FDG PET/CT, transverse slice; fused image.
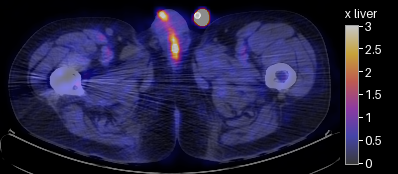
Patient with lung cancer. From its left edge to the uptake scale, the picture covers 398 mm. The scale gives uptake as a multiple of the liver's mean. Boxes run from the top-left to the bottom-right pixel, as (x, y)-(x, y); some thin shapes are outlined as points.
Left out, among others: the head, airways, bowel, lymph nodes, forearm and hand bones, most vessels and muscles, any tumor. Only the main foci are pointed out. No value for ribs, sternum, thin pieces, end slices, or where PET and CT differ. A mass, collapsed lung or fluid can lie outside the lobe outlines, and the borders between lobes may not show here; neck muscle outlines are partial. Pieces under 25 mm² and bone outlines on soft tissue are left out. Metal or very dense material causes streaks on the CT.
Upper thighs.
[{"structure": "left gluteus maximus", "location": "(225, 107)-(277, 143)", "uptake": "about 0.3 x liver"}, {"structure": "right gluteus maximus", "location": "outline (69, 107) (78, 109) (98, 131) (121, 136) (129, 143) (107, 144) (75, 133) (66, 126) (62, 118) (62, 113)", "uptake": "about 0.4 x liver"}, {"structure": "left femur", "location": "(265, 63)-(296, 89)", "uptake": "about 0.4 x liver"}, {"structure": "right femur", "location": "(50, 67)-(85, 96)", "uptake": "about 0.4 x liver"}]
A focus of increased uptake lies in the region below the hip bones, left of the midline, at (194, 9)-(209, 25); peak above the display maximum of 3 x liver. A focus of increased uptake lies in the region below the hip bones, near the midline, at (170, 35)-(178, 58); peak above the display maximum of 3 x liver. A focus of increased uptake lies in the region below the hip bones, near the midline, at (158, 11)-(166, 20); peak above the display maximum of 3 x liver.